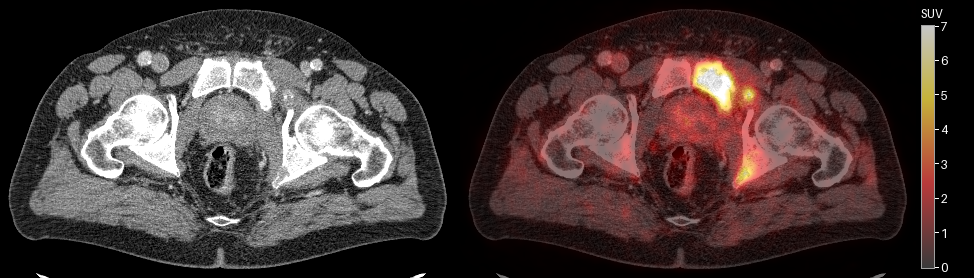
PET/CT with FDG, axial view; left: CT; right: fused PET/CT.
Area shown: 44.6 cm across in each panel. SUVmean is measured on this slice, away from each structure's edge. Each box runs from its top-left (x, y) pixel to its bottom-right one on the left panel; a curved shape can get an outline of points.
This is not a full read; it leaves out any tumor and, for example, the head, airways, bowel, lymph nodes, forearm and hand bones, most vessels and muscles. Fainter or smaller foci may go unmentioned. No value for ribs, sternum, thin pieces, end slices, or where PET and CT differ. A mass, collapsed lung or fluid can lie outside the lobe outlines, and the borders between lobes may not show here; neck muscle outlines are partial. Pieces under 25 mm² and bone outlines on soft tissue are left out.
Pelvic level.
Anatomy and uptake:
Left femoral artery: (310, 58) to (322, 69)
Right femoral artery: (138, 52) to (151, 65)
Left femoral vein: (301, 61) to (311, 74)
Right femoral vein: (152, 53) to (168, 71); SUVmean 1.4
Left gluteus maximus: (250, 180) to (419, 243); SUVmean 0.7
Right gluteus maximus: (41, 164) to (194, 239); SUVmean 0.7
Left iliopsoas: (318, 75) to (357, 117); SUVmean 0.8
Right iliopsoas: (112, 69) to (141, 92); SUVmean 0.7
Left hip bone around the acetabulum: outline (290, 108) (293, 111) (290, 134) (299, 135) (327, 161) (276, 188) (273, 183) (283, 165) (282, 126); SUVmean 1.9 away from the foci
Left pubic bone: (233, 59) to (273, 108); no mean, as the focus overlaps it
Right hip bone around the acetabulum: outline (168, 92) (175, 94) (178, 115) (173, 138) (173, 159) (178, 174) (168, 173) (145, 161) (130, 148) (150, 142) (170, 128) (171, 112) (165, 98); SUVmean 1.3
Right pubic bone: (191, 57) to (230, 98); SUVmean 1.8
Sacrum: (207, 217) to (239, 225)
Left femur: (295, 104) to (391, 186); SUVmean 0.7
Right femur: (81, 94) to (168, 177); SUVmean 0.7
There is a focus of increased uptake over the left pubic bone (peak above SUV 7, the top of the scale), at (233, 62) to (274, 109). There is a focus of increased uptake in the left hip bone (peak SUV 6.0 in this picture), at (278, 166) to (291, 180).
Further areas of uptake in the abdomen or pelvis: (284, 88) to (293, 100); peak SUV 6.1 in this picture.